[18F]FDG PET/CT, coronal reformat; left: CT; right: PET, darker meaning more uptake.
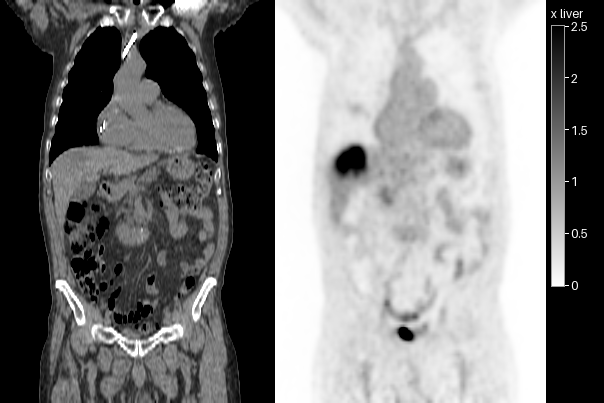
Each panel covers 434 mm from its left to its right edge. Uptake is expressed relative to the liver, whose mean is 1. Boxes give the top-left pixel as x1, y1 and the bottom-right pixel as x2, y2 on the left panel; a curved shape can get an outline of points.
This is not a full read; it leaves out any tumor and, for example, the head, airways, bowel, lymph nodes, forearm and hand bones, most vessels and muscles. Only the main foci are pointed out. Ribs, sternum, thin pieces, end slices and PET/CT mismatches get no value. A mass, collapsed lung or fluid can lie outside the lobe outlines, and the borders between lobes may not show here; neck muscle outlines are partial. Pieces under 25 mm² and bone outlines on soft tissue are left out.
The plane lies in the middle of the trunk.
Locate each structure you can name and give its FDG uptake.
Bladder, x1=122 y1=328 x2=139 y2=340, peak above the display maximum of 2.5 x liver. Gallbladder, x1=72 y1=181 x2=95 y2=199, about 0.5 x liver. The liver is at outline 103,147 113,147 114,150 124,150 125,153 135,153 136,156 139,156 140,153 156,153 158,158 155,161 150,161 149,165 138,168 137,171 130,171 129,174 120,174 119,177 114,177 110,171 101,168 98,172 98,180 82,180 78,186 74,187 63,224 59,224 56,209 54,208 52,171 54,159 55,174 59,181 96,178 97,166 100,165 100,162 97,161 96,150 102,150, mean uptake on this slice 0.9 times the whole liver's mean. Lower lobe of the right lung x1=50 y1=131 x2=82 y2=161: about 0.3 x liver. Middle lobe of the right lung, x1=56 y1=100 x2=107 y2=143, about 0.3 x liver. Upper lobe of the left lung, x1=140 y1=28 x2=217 y2=158, about 0.2 x liver. The upper lobe of the right lung is at x1=63 y1=28 x2=120 y2=99, about 0.2 x liver. The pancreas is at outline 149,169 158,169 156,180 151,180 145,190 142,190 139,196 132,200 132,208 130,208 129,203 124,202 124,200 129,193 131,184 135,184 141,175 144,172 148,172 and x1=127 y1=216 x2=132 y2=221, about 0.6 x liver. Stomach with its contents x1=166 y1=156 x2=195 y2=180 and x1=121 y1=178 x2=134 y2=190: about 0.9 x liver. Heart muscle, outline 156,103 167,103 168,106 176,106 177,109 185,112 189,119 192,119 197,137 195,146 192,149 182,149 181,152 175,152 174,149 156,149 155,146 148,143 142,130 141,122 142,119 146,118 148,109 151,109, about 0.9 x liver. Right atrium x1=97 y1=100 x2=132 y2=146: about 0.8 x liver. Left ventricle, x1=156 y1=112 x2=192 y2=146, about 0.8 x liver. Right ventricle x1=130 y1=122 x2=155 y2=149: about 0.7 x liver. The aorta is at x1=114 y1=56 x2=145 y2=115, about 0.8 x liver. The left external iliac or femoral artery is at x1=165 y1=309 x2=170 y2=315. Right external iliac or femoral artery: x1=105 y1=312 x2=109 y2=318. Left external iliac or femoral vein: x1=163 y1=316 x2=170 y2=327. The right external iliac or femoral vein is at x1=105 y1=316 x2=110 y2=324. Pulmonary trunk, x1=140 y1=81 x2=159 y2=105, about 0.8 x liver. The left gluteus minimus is at x1=207 y1=291 x2=212 y2=302 and x1=206 y1=309 x2=207 y2=315. Right gluteus minimus: x1=61 y1=297 x2=68 y2=315. Left iliopsoas muscle, outline 198,287 199,293 192,303 190,318 193,330 200,331 203,334 203,346 199,352 193,352 190,349 190,334 178,321 174,321 173,312 174,306 177,306 178,303 183,303 187,297 191,297 198,290, about 0.3 x liver. Right iliopsoas muscle x1=79 y1=297 x2=101 y2=327 and x1=72 y1=341 x2=86 y2=355: about 0.4 x liver. The left acetabulum and pubis are at x1=138 y1=325 x2=182 y2=355, about 0.4 x liver. The left iliac bone is at outline 207,278 214,278 215,283 210,287 200,306 199,318 194,321 192,309, about 0.3 x liver. The right acetabulum and pubis are at x1=92 y1=325 x2=137 y2=355, about 0.5 x liver. The right iliac bone is at outline 56,281 66,281 69,290 72,291 82,306 84,324 78,324 76,321 73,309 63,291 56,286, about 0.3 x liver. The left clavicle is at x1=143 y1=6 x2=162 y2=24, about 0.4 x liver. The right clavicle is at x1=111 y1=6 x2=129 y2=24, about 0.3 x liver. Right ribs: x1=105 y1=19 x2=109 y2=24 and x1=88 y1=31 x2=91 y2=36 and x1=67 y1=62 x2=72 y2=68 and x1=62 y1=81 x2=66 y2=86 and x1=56 y1=97 x2=61 y2=105 and x1=52 y1=116 x2=56 y2=124 and x1=47 y1=141 x2=50 y2=149 and x1=46 y1=169 x2=50 y2=177. The left ribs are at x1=166 y1=19 x2=172 y2=21 and x1=177 y1=28 x2=181 y2=33 and x1=190 y1=47 x2=195 y2=52 and x1=197 y1=62 x2=202 y2=71 and x1=203 y1=81 x2=207 y2=90 and x1=208 y1=103 x2=212 y2=108 and x1=213 y1=119 x2=217 y2=127 and x1=217 y1=144 x2=220 y2=152 and x1=215 y1=169 x2=219 y2=177.
Focal uptake in the chest, right of the midline, next to the lower lobe of the right lung, at x1=61 y1=144 x2=90 y2=174: peak above the display maximum of 2.5 x liver.